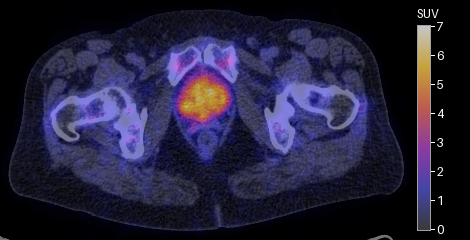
PET/CT with FDG, axial view; fused image.
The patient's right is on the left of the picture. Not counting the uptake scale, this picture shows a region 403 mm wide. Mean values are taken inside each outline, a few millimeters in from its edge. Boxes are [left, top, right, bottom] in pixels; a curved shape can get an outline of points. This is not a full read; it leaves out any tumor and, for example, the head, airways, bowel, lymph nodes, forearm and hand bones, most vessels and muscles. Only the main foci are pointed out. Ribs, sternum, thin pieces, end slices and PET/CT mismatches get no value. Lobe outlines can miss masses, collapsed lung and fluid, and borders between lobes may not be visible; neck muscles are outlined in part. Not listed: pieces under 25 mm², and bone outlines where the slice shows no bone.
The slice passes through the pelvis.
Urinary bladder, [177, 68, 231, 116], peak SUV 6.4 in this picture. Left femoral artery: [271, 48, 278, 56]. Right femoral artery at [126, 54, 134, 62]. Left femoral vein: [260, 49, 270, 59]. Right femoral vein: [134, 57, 144, 67]. Left gluteus maximus [235, 128, 364, 197]: SUVmean 0.5. The right gluteus maximus is at [52, 144, 193, 204], SUVmean 0.5. Left iliopsoas [282, 54, 313, 79]: SUVmean 0.8. The right iliopsoas is at [95, 58, 125, 82], SUVmean 0.7. The left ischium is at [265, 100, 294, 153], SUVmean 1.4. Left pubic bone, [205, 43, 237, 82], SUVmean 1.8. Right acetabulum and ischium [115, 108, 147, 159]: SUVmean 1.4. Right pubic bone, [166, 46, 201, 85], SUVmean 1.9. The left femur is at [277, 80, 358, 129], SUVmean 0.9. Right femur, [51, 85, 133, 141], SUVmean 1.0.